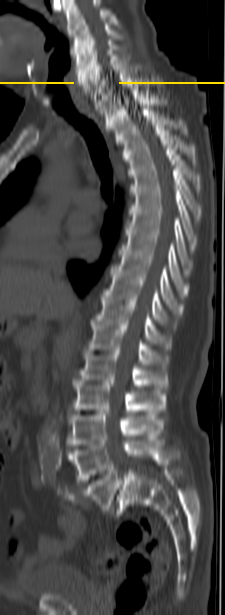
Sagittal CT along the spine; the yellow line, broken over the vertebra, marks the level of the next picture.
The slice is at C6.
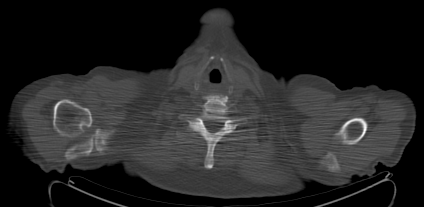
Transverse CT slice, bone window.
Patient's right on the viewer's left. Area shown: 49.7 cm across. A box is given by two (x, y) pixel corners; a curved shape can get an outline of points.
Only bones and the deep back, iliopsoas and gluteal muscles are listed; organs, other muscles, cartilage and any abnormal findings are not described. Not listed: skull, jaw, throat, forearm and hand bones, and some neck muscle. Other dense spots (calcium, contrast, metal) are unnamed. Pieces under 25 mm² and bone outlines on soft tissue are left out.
[{"structure": "C6 vertebra", "location": "(202, 96)-(227, 113)"}, {"structure": "part of C7", "location": "outline (201, 113) (224, 117) (231, 114) (234, 120) (246, 119) (245, 123) (237, 125) (232, 132) (225, 133) (215, 143) (212, 165) (209, 168) (204, 166) (208, 142) (186, 120) (179, 118) (182, 114) (195, 118)"}, {"structure": "right clavicle", "location": "(94, 129)-(108, 150)"}, {"structure": "left humerus", "location": "(337, 117)-(367, 144)"}, {"structure": "right humerus", "location": "(53, 99)-(91, 137)"}, {"structure": "left scapula", "location": "(327, 154)-(338, 170)"}, {"structure": "right scapula", "location": "(65, 134)-(94, 159)"}, {"structure": "left deep back muscles (part)", "location": "(217, 140)-(239, 163)"}, {"structure": "right deep back muscles (part)", "location": "(179, 135)-(203, 161)"}]